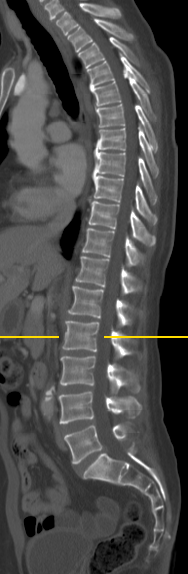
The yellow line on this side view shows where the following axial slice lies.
Level: L2.
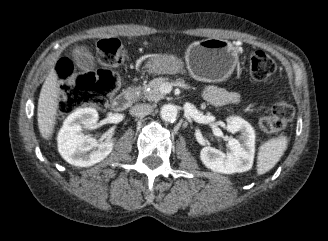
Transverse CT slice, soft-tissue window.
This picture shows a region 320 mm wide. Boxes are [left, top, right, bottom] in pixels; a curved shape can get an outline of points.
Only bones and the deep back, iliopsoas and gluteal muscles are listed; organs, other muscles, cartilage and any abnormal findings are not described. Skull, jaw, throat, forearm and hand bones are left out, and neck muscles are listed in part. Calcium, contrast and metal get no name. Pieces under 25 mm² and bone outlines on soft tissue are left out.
On this slice:
L2 vertebra: outline 152,122 169,133 169,167 191,176 158,173 150,187 145,172 121,165 135,164 139,156 139,134
Left 10th rib: [296, 119, 302, 135]
Left 11th rib: [272, 166, 280, 179]
Right 10th rib: [26, 100, 32, 116]
Right 11th rib: [36, 146, 43, 159]
Right 12th rib: [56, 165, 65, 170]
Left deep back muscles: [156, 179, 231, 213]
Right deep back muscles: [72, 171, 145, 207]
Left psoas: [175, 137, 197, 169]
Right psoas: [112, 130, 132, 159]